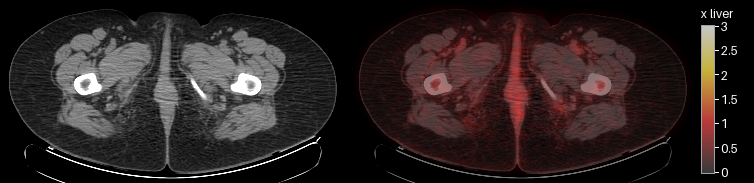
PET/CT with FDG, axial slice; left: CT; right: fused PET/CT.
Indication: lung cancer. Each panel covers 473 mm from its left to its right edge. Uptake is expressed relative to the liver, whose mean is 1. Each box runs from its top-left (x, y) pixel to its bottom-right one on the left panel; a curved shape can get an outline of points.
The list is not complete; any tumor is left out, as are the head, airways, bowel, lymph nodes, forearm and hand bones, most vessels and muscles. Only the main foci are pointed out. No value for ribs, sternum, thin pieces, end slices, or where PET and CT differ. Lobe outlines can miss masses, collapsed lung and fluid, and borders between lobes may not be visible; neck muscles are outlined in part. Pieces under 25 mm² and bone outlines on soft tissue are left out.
Pelvis.
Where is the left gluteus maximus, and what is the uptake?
At (218, 102) to (272, 138); mean uptake 0.2 times the liver's.
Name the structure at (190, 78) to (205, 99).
Left inferior pubic (ischiopubic) ramus and ischium.
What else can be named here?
Right femur: (74, 73) to (102, 94); mean uptake 0.5 times the liver's
Right gluteus maximus: (64, 101) to (112, 135); mean uptake 0.2 times the liver's
Left iliopsoas: (239, 64) to (242, 68)
Left femur: (231, 73) to (261, 95); mean uptake 0.5 times the liver's